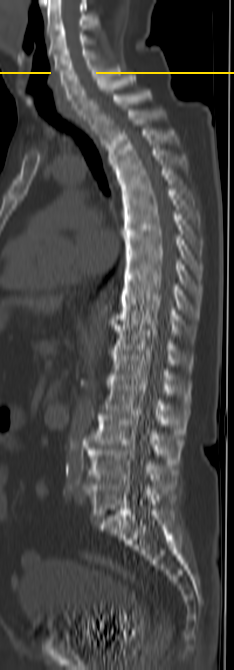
Sagittal CT along the spine; the yellow line, broken over the vertebra, marks the level of the next picture.
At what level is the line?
The line runs through the body of C5.
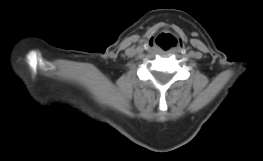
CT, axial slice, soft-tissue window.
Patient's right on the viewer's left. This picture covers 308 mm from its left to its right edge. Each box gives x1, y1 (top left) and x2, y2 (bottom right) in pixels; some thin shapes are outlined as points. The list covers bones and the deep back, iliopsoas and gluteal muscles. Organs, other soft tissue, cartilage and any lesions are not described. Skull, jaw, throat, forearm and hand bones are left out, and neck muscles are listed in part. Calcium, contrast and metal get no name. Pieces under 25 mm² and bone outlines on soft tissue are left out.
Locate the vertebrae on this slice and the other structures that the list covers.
[{"structure": "C5 vertebra", "location": "x1=141 y1=56 x2=189 y2=84 and x1=138 y1=73 x2=148 y2=79"}, {"structure": "part of C6", "location": "x1=138 y1=68 x2=168 y2=89 and x1=159 y1=92 x2=166 y2=109"}, {"structure": "right scapula", "location": "x1=31 y1=55 x2=36 y2=66"}, {"structure": "left deep back muscles (part)", "location": "x1=169 y1=91 x2=186 y2=108"}, {"structure": "right deep back muscles (part)", "location": "x1=135 y1=91 x2=152 y2=109"}]